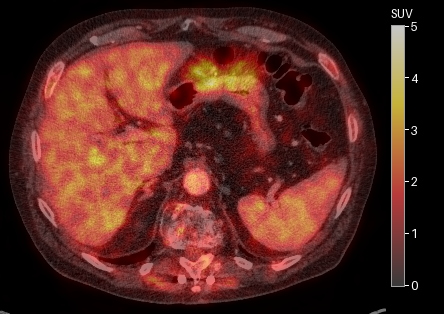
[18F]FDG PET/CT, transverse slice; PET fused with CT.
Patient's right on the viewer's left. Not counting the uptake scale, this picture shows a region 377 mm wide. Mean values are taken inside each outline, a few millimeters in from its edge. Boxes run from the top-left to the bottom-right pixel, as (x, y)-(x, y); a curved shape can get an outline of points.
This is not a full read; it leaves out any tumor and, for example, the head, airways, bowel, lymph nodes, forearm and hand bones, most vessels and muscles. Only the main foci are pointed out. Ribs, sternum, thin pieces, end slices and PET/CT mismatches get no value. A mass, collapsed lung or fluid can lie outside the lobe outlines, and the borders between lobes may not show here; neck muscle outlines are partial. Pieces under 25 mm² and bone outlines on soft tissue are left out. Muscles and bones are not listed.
The slice passes through the abdomen.
Right adrenal gland at (138, 180)-(155, 200). Liver, (40, 41)-(193, 245), SUVmean 2.2. The right lower lobe is at (119, 249)-(148, 262). Spleen (236, 161)-(345, 249): SUVmean 2.2. Stomach, outline (250, 75) (260, 81) (268, 93) (266, 122) (274, 133) (275, 148) (266, 154) (256, 151) (249, 115) (243, 109) (216, 99) (199, 100) (191, 108) (176, 111) (166, 99) (167, 89) (184, 80) (195, 81) (199, 89) (212, 88) (220, 82) (231, 89) (238, 82) (244, 89) (252, 81), SUVmean 1.5; in or next to it: peak SUV 4.3 in this picture. The aorta is at (183, 169)-(209, 195), SUVmean 2.4. The inferior vena cava is at (136, 159)-(165, 179), SUVmean 2.4. Portal and splenic vein: (118, 123)-(148, 140) and (94, 135)-(101, 139).